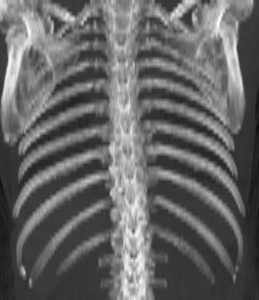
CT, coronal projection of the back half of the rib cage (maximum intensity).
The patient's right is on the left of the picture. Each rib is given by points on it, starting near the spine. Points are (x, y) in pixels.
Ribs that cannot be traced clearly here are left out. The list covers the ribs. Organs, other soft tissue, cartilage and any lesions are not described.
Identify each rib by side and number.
Right 1st rib: (93, 3)
Left 1st rib: (150, 4)
Right 2nd rib: (93, 14)
Left 2nd rib: (151, 14)
Right 3rd rib: (92, 28)
Left 3rd rib: (150, 29)
Right 4th rib: (92, 45)
Left 4th rib: (150, 43) (171, 52)
Right 5th rib: (92, 62) (72, 70)
Left 5th rib: (151, 62) (172, 66) (191, 80)
Right 6th rib: (93, 85) (73, 91) (52, 101)
Left 6th rib: (151, 82) (172, 86) (194, 95)
Right 7th rib: (95, 108) (74, 113) (54, 122)
Left 7th rib: (152, 103) (173, 106) (195, 116)
Right 8th rib: (95, 130) (75, 137) (55, 146)
Left 8th rib: (154, 126) (175, 130) (196, 139)
Right 9th rib: (97, 153) (76, 161) (57, 170)
Left 9th rib: (155, 149) (176, 153) (197, 162)
Right 10th rib: (99, 176) (79, 185) (59, 198)
Left 10th rib: (157, 172) (178, 180) (200, 191)
Right 11th rib: (101, 205) (81, 217) (61, 235)
Left 11th rib: (159, 200) (181, 212) (202, 230)
Right 12th rib: (102, 237) (82, 247) (61, 268)
Left 12th rib: (160, 231) (182, 245) (202, 264)